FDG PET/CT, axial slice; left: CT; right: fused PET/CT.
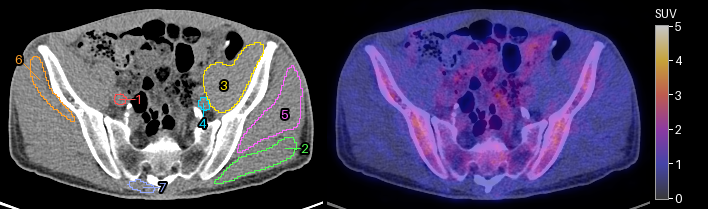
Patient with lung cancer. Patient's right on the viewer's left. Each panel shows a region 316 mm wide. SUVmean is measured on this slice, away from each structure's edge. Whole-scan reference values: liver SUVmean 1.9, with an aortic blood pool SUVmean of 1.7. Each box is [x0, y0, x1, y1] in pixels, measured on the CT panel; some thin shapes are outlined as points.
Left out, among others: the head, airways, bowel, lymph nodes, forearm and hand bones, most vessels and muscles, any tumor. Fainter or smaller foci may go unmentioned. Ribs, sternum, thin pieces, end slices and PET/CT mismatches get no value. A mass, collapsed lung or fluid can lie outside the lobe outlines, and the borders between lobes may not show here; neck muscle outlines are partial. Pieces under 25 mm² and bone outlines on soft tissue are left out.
Pelvic level.
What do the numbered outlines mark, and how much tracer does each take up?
1: right iliac vein
2: left gluteus maximus, SUVmean 0.8
3: left iliopsoas, SUVmean 1.1
4: left iliac vein
5: left gluteus medius, SUVmean 0.9
6: right gluteus minimus, SUVmean 0.8
7: right deep back muscles
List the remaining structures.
Left iliac artery: [197, 87, 203, 93]
Right iliac artery: [114, 87, 120, 93]
Left deep back muscles: [170, 181, 189, 192]
Right gluteus maximus: outline 29,136 42,137 83,157 100,168 114,186 95,183 37,160 27,147; SUVmean 0.7
Right gluteus medius: [15, 68, 85, 150]; SUVmean 0.8
Left gluteus minimus: outline 277,53 288,62 279,93 270,106 251,118 252,110 266,92 271,59; SUVmean 1.2
Right iliopsoas: [55, 45, 114, 107]; SUVmean 1.1
Left ilium: outline 268,41 273,41 276,46 270,59 266,92 244,118 240,137 226,163 212,177 202,178 221,128 219,122 247,91; SUVmean 2.0
Right ilium: outline 39,46 48,47 69,86 103,118 101,121 114,161 114,177 107,174 93,157 78,116 53,91; SUVmean 2.0
Sacrum: [104, 118, 218, 192]; SUVmean 1.6